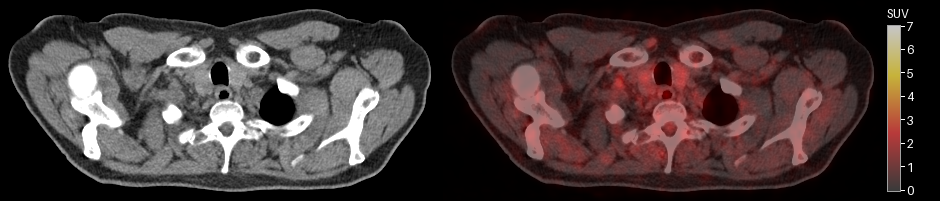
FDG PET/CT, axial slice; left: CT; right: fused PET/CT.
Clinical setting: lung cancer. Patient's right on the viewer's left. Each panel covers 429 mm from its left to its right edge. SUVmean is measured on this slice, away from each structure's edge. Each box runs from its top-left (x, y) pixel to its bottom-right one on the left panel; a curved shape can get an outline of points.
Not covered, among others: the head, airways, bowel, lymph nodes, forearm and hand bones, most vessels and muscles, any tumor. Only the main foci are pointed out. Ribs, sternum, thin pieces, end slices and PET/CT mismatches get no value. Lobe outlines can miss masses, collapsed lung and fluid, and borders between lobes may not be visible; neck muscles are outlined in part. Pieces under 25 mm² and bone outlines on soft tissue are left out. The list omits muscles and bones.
The slice passes through the thoracic inlet.
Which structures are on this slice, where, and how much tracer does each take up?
[{"structure": "left upper lobe", "location": "(260, 90) to (292, 122)"}, {"structure": "left thyroid lobe", "location": "(224, 61) to (245, 91)", "uptake": "SUVmean about 2.1"}, {"structure": "right thyroid lobe", "location": "(195, 64) to (211, 95)", "uptake": "SUVmean about 2.0"}]